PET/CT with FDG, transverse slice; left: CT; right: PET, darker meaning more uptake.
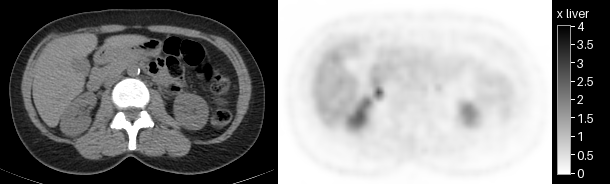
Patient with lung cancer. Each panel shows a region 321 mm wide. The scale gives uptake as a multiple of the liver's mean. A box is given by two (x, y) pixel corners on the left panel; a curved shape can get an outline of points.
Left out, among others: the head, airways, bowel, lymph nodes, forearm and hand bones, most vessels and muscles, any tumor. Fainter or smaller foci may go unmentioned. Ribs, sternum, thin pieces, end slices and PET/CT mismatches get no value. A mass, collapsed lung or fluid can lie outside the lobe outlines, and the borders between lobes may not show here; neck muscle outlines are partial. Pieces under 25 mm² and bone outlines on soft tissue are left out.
Abdomen.
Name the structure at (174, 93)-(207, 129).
Left kidney, mean uptake 1.1 times the liver's.
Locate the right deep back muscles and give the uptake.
At (78, 126)-(126, 157); mean uptake 0.4 times the liver's.
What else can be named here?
Right kidney: (60, 92)-(96, 135); mean uptake 1.7 times the liver's
Pancreas: (101, 56)-(127, 77)
Inferior vena cava: (106, 74)-(118, 84)
Gallbladder: (71, 58)-(89, 74); mean uptake 0.4 times the liver's
Right psoas: (99, 91)-(110, 116)
Liver: (33, 34)-(97, 127) and (103, 34)-(148, 47); here 0.9 times the whole liver's mean
Aorta: (128, 63)-(139, 77)
Vertebrae (parts of two levels): (113, 79)-(148, 106) and (141, 112)-(153, 126) and (111, 113)-(123, 127) and outline (123, 119) (131, 127) (139, 119) (145, 124) (136, 131) (135, 147) (133, 149) (129, 148) (127, 130) (118, 127)
Stomach: (137, 39)-(161, 55) and (97, 47)-(129, 60); mean uptake 0.4 times the liver's
Left deep back muscles: (138, 122)-(186, 155); mean uptake 0.3 times the liver's
Left psoas: (151, 90)-(164, 112)
On PET there is increased uptake at (73, 101)-(90, 124) and (98, 89)-(103, 95), in or next to the right kidney (brightest of these: peak uptake 2.8 times the liver's mean).